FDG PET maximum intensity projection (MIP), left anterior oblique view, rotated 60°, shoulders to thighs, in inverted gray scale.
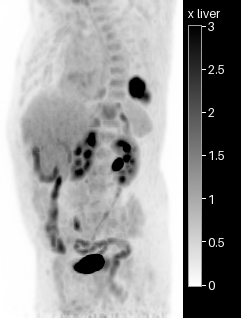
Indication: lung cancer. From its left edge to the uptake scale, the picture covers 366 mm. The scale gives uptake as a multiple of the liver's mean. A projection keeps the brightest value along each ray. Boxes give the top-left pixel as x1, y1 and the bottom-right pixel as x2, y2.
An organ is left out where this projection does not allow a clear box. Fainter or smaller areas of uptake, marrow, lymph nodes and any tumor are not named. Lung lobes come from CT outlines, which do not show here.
[{"structure": "liver", "location": "x1=22 y1=94 x2=100 y2=195", "uptake": "around 1.2 on the scale as projected"}, {"structure": "spleen", "location": "x1=107 y1=97 x2=152 y2=138", "uptake": "around 0.9 on the scale as projected"}, {"structure": "right kidney", "location": "x1=66 y1=127 x2=104 y2=183", "uptake": "peak above the display maximum of 3 x liver"}, {"structure": "left kidney", "location": "x1=109 y1=132 x2=143 y2=188", "uptake": "peak above the display maximum of 3 x liver"}, {"structure": "bladder", "location": "x1=70 y1=252 x2=110 y2=275", "uptake": "peak above the display maximum of 3 x liver"}]
An area of increased uptake lies in the left lung field, in or next to the lower lobe of the left lung, covering x1=128 y1=75 x2=150 y2=103; peak above the display maximum of 3 x liver.
Further areas of uptake project over the abdomen or pelvis at x1=50 y1=175 x2=62 y2=200, x1=57 y1=239 x2=65 y2=253, x1=33 y1=150 x2=40 y2=168, x1=47 y1=167 x2=57 y2=180, x1=73 y1=219 x2=80 y2=230 and x1=50 y1=209 x2=58 y2=220; highest among them: peak above the display maximum of 3 x liver.